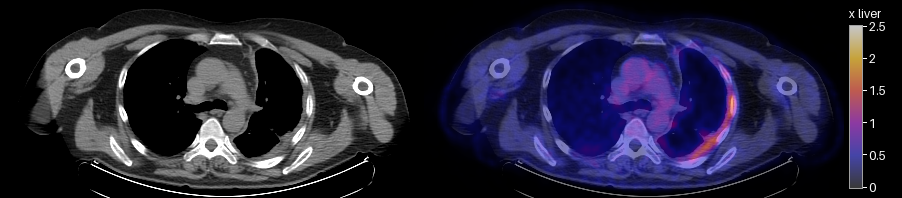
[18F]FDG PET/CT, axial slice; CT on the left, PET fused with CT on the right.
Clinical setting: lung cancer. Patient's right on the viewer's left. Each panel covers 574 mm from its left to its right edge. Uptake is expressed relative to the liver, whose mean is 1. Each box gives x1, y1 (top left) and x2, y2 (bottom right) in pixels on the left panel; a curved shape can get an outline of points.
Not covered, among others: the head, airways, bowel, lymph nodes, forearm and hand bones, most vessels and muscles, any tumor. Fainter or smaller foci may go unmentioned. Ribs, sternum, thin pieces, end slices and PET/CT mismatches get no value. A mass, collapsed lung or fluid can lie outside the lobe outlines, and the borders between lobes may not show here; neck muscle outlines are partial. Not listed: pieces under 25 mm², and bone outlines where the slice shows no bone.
Chest.
Outlined structures:
- Left lower lobe: x1=234 y1=118 x2=279 y2=157; mean uptake 0.4 times the liver's
- Right lower lobe: outline 200,125 191,143 174,154 155,153 142,142 154,143 166,139 185,139
- Left upper lobe: x1=251 y1=49 x2=301 y2=135; mean uptake 0.3 times the liver's
- Right upper lobe: x1=124 y1=40 x2=203 y2=142; mean uptake 0.3 times the liver's
- Aorta: x1=198 y1=58 x2=225 y2=83 and x1=223 y1=109 x2=244 y2=132; mean uptake 0.7 times the liver's
- Pulmonary artery: x1=224 y1=71 x2=244 y2=99
- Left deep back muscles: x1=212 y1=157 x2=237 y2=172; mean uptake 0.5 times the liver's
- Right deep back muscles: x1=182 y1=156 x2=205 y2=172; mean uptake 0.5 times the liver's
- Left humerus: x1=353 y1=77 x2=372 y2=94; mean uptake 0.3 times the liver's
- Right humerus: x1=66 y1=58 x2=85 y2=77; mean uptake 0.4 times the liver's
- Left scapula: x1=283 y1=147 x2=311 y2=174; mean uptake 0.5 times the liver's
- Right scapula: outline 111,136 131,161 128,174 125,163 111,146
- Sternum: x1=210 y1=34 x2=239 y2=44
- Vertebrae (parts of two levels): x1=201 y1=118 x2=223 y2=135 and outline 201,135 220,137 222,144 233,156 235,162 231,163 221,154 211,157 197,154 186,160 185,154 200,143
- Right ribs: x1=138 y1=43 x2=156 y2=55 and x1=119 y1=69 x2=125 y2=88 and x1=119 y1=106 x2=127 y2=121 and x1=192 y1=135 x2=198 y2=146 and x1=132 y1=140 x2=145 y2=154
- Left ribs: x1=295 y1=65 x2=306 y2=82 and x1=307 y1=97 x2=311 y2=115 and x1=292 y1=128 x2=304 y2=144 and x1=225 y1=137 x2=235 y2=153 and x1=253 y1=157 x2=282 y2=167
A focus of increased uptake lies in the chest, left of the midline, next to a left rib, at x1=278 y1=137 x2=291 y2=150; peak uptake 1.6 times the liver's mean. There is a focus of increased uptake in the chest, left of the midline, next to a left rib and the left upper lobe (peak uptake 1.5 times the liver's mean), at x1=304 y1=96 x2=307 y2=117.